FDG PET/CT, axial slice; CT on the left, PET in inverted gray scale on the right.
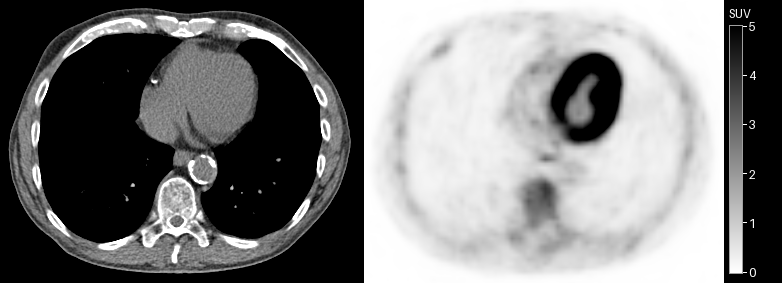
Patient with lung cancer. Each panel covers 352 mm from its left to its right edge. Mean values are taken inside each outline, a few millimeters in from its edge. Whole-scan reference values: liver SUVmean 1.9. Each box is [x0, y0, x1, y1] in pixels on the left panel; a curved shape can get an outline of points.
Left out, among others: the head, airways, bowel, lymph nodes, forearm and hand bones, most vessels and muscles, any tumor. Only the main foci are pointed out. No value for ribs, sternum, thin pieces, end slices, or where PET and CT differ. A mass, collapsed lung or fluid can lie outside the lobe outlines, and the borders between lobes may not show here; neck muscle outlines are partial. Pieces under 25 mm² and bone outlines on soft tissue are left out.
Thoracic level.
[{"structure": "left lower lobe", "location": "[201, 117, 321, 238]", "uptake": "SUVmean about 0.5, well below the liver"}, {"structure": "right lower lobe", "location": "[38, 113, 173, 241]", "uptake": "SUVmean about 0.4, well below the liver"}, {"structure": "right middle lobe", "location": "[41, 34, 179, 124]", "uptake": "SUVmean about 0.3, well below the liver"}, {"structure": "left upper lobe", "location": "[240, 40, 323, 135]", "uptake": "SUVmean about 0.4, well below the liver"}, {"structure": "myocardium", "location": "outline 228,53 242,54 253,63 259,76 259,98 250,121 239,132 217,141 211,134 230,126 248,104 251,95 248,70 236,61 220,66 207,92 197,103 197,122 192,118 189,102 205,71 218,57", "uptake": "over SUV 5, where the scale ends"}, {"structure": "left atrium", "location": "[198, 123, 208, 133]"}, {"structure": "right atrium", "location": "[138, 82, 187, 139]", "uptake": "SUVmean about 1.2, below the liver"}, {"structure": "left ventricle", "location": "[197, 62, 250, 133]", "uptake": "over SUV 5, where the scale ends"}, {"structure": "right ventricle", "location": "[161, 45, 225, 104]", "uptake": "SUVmean about 1.8, similar to the liver"}, {"structure": "aorta", "location": "[189, 154, 217, 182]", "uptake": "SUVmean about 1.2, below the liver"}, {"structure": "inferior vena cava", "location": "[158, 131, 177, 142]"}, {"structure": "left deep back muscles", "location": "[180, 239, 236, 262]", "uptake": "SUVmean about 1.1"}, {"structure": "right deep back muscles", "location": "[123, 239, 171, 262]", "uptake": "SUVmean about 0.9"}, {"structure": "sternum", "location": "[169, 21, 199, 36]"}, {"structure": "vertebrae (parts of two levels)", "location": "[143, 177, 208, 246] and [172, 243, 179, 261]", "uptake": "SUVmean about 2.7"}, {"structure": "right ribs", "location": "[63, 30, 94, 56] and [35, 80, 48, 105] and [32, 122, 39, 145] and [34, 166, 40, 189] and [48, 211, 70, 236] and [100, 236, 131, 249]"}, {"structure": "left ribs", "location": "[274, 37, 307, 70] and [314, 85, 327, 105] and [320, 120, 328, 141] and [317, 156, 324, 176] and [288, 200, 308, 229] and [197, 212, 201, 220] and [220, 234, 256, 247]"}]